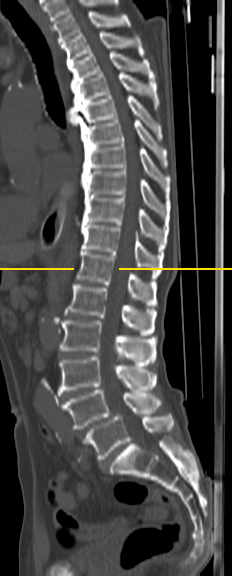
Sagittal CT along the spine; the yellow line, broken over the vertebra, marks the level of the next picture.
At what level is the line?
The slice is at T12.
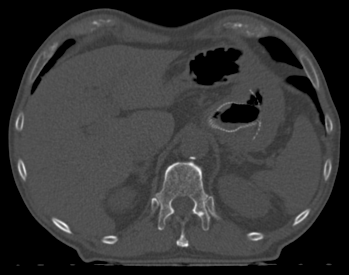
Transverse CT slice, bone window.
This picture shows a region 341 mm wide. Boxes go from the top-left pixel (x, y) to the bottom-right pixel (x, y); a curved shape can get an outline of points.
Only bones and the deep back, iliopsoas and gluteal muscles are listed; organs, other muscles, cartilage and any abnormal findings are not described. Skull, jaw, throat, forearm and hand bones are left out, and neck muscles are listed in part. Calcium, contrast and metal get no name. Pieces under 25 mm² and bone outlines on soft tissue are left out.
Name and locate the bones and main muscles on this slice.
Part of T11 at (177, 233) to (188, 246). T12 vertebra at (157, 162) to (210, 230). The left deep back muscles are at (191, 225) to (248, 252). Right deep back muscles: (120, 223) to (174, 250). Right ribs: (30, 53) to (49, 81) and (15, 111) to (23, 130) and (18, 159) to (25, 179) and (152, 198) to (157, 210) and (52, 217) to (69, 232) and (101, 236) to (116, 242). The left ribs are at (298, 54) to (317, 89) and (324, 114) to (331, 132) and (324, 159) to (331, 179) and (208, 197) to (216, 216) and (294, 210) to (310, 224) and (247, 233) to (262, 239).